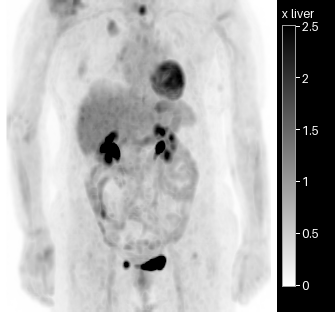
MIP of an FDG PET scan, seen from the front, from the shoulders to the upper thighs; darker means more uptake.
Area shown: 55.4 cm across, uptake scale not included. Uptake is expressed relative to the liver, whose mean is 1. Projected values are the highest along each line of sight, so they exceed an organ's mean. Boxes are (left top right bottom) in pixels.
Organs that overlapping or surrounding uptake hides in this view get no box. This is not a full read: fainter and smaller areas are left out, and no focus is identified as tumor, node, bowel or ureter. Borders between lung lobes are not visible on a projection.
[{"structure": "heart", "location": "(119 56 184 102)", "uptake": "peak above 2.5 times the liver's mean, the top of the scale"}, {"structure": "liver", "location": "(74 85 179 160)", "uptake": "projected value about 1.1 x the liver's mean"}, {"structure": "left kidney", "location": "(146 119 179 165)", "uptake": "peak above 2.5 times the liver's mean, the top of the scale"}, {"structure": "right kidney", "location": "(90 126 121 170)", "uptake": "peak above 2.5 times the liver's mean, the top of the scale"}, {"structure": "urinary bladder", "location": "(122 254 166 272)", "uptake": "peak above 2.5 times the liver's mean, the top of the scale"}]
There is a focus of increased uptake in the lower neck or upper chest, near the midline (peak uptake 2.3 times the liver's mean), at (138 4 145 15). There is a focus of increased uptake at the level of the lower neck, 12 cm right of the midline (peak uptake 1.6 times the liver's mean), at (72 0 78 5).